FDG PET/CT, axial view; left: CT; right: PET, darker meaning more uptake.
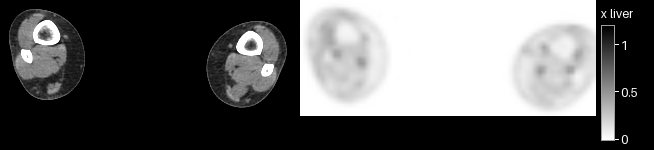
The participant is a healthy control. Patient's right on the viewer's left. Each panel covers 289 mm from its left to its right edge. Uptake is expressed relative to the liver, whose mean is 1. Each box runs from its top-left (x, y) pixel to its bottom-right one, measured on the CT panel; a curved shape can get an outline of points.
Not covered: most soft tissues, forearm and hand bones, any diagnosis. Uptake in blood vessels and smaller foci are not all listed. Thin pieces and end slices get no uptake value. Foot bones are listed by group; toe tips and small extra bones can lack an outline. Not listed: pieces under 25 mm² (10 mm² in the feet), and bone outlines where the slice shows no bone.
The slice passes through the lower legs.
Left fibula: (261, 63) to (273, 76). Right fibula: (21, 49) to (32, 62). Left tibia, (236, 31) to (262, 55), mean uptake 0.2 times the liver's. Right tibia, (33, 20) to (59, 45), mean uptake 0.1 times the liver's.